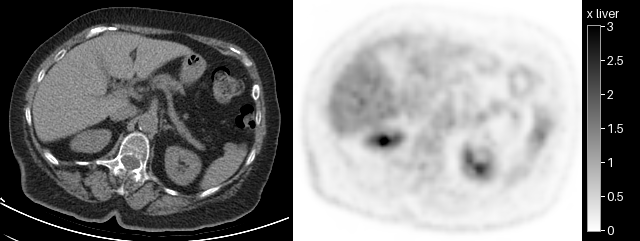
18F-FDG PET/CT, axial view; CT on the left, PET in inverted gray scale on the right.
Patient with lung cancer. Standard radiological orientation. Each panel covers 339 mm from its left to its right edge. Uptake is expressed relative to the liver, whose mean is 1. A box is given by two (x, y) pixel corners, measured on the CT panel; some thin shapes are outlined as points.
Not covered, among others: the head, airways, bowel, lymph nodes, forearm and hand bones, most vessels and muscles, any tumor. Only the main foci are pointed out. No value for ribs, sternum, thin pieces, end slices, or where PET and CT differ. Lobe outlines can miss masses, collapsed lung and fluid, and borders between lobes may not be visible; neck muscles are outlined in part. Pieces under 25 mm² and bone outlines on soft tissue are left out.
Abdomen.
Left adrenal: (162, 124)-(174, 129). Gallbladder at (101, 65)-(107, 74). The left kidney is at (165, 146)-(201, 184), about 1.4 x liver. Right kidney, (71, 129)-(111, 152), about 2.0 x liver. Liver, (33, 33)-(192, 141), here 1.0 times the whole liver's mean. Pancreas (152, 74)-(180, 91) and (185, 129)-(203, 148): about 0.6 x liver. Spleen, (199, 143)-(246, 188), about 0.5 x liver. Stomach with its contents (180, 52)-(206, 84): about 0.5 x liver. Aorta, (138, 112)-(157, 132), about 0.9 x liver. IVC (110, 103)-(136, 120): about 0.8 x liver. Portal or splenic vein at (170, 108)-(187, 137) and (115, 88)-(133, 96). The left paraspinal muscles are at (129, 183)-(179, 213), about 0.3 x liver. Right paraspinal muscles (62, 170)-(116, 198): about 0.3 x liver. Vertebrae (parts of two levels) outline (133, 133) (143, 135) (148, 142) (144, 170) (155, 180) (147, 178) (140, 183) (133, 171) (140, 167) (140, 162) (130, 154) (119, 159) (123, 167) (113, 172) (106, 165) (95, 161) (113, 160) (124, 139) and (118, 188)-(122, 193): about 0.9 x liver. Right ribs at (56, 50)-(64, 59) and (38, 70)-(43, 81) and (26, 108)-(29, 123) and (45, 153)-(57, 164) and (76, 162)-(87, 164). Left ribs: (252, 85)-(258, 99) and (256, 113)-(260, 123) and (247, 151)-(254, 163) and (202, 187)-(218, 196) and (165, 189)-(178, 194).
On PET there is increased uptake at (182, 165)-(191, 172), in or next to the left kidney (up to 2.4 x liver). On PET there is increased uptake at (82, 135)-(101, 146), in or next to the right kidney (peak above the display maximum of 3 x liver).